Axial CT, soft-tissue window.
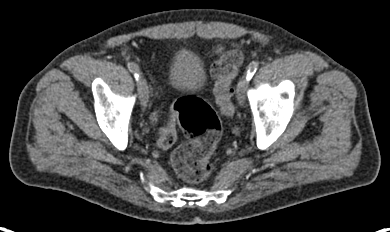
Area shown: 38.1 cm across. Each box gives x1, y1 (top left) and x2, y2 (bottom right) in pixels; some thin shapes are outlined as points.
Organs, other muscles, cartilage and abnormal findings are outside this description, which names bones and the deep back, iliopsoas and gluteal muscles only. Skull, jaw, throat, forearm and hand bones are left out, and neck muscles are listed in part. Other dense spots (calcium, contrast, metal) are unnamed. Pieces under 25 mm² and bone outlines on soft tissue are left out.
Pelvis.
| Structure | Location |
|---|---|
| left ilium and acetabulum | x1=247 y1=81 x2=294 y2=148 |
| right ilium | x1=92 y1=78 x2=134 y2=149 |
| sacrum | x1=150 y1=186 x2=229 y2=206 |
| left gluteus maximus | outline 344,158 355,159 354,168 348,174 287,186 243,205 230,205 230,198 236,192 269,170 |
| right gluteus maximus | outline 35,150 89,159 104,165 134,181 148,193 152,203 138,205 89,181 38,168 33,161 |
| left gluteus medius | x1=272 y1=96 x2=348 y2=161 |
| right gluteus medius | x1=32 y1=90 x2=111 y2=160 |
| left gluteus minimus | outline 318,87 325,87 328,92 320,111 291,140 281,141 |
| right gluteus minimus | x1=61 y1=85 x2=104 y2=140 |
| left iliopsoas | x1=256 y1=56 x2=315 y2=81 |
| right iliopsoas | x1=73 y1=58 x2=132 y2=95 |